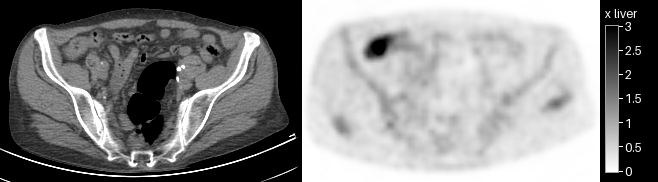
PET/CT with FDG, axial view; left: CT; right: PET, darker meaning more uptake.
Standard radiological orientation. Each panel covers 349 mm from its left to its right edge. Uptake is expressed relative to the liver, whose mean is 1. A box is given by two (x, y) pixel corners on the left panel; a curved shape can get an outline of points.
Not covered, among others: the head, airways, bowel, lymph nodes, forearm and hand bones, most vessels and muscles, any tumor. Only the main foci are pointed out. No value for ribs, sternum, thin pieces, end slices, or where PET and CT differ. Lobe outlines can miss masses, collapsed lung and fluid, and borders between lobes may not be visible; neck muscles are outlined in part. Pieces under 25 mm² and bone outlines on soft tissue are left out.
Pelvic level.
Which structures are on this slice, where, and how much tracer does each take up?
Left iliac artery: (177, 65)-(182, 71). Right iliac artery: (102, 61)-(107, 66). Left iliac vein at (179, 78)-(191, 89). The right iliac vein is at (101, 69)-(107, 79). Left gluteus maximus, outline (243, 115) (253, 119) (249, 128) (226, 136) (196, 153) (186, 153) (216, 125), mean uptake 0.3 times the liver's. The right gluteus maximus is at outline (33, 115) (43, 116) (93, 143) (102, 151) (103, 157) (98, 158) (49, 141) (32, 126), mean uptake 0.6 times the liver's. Left gluteus medius, outline (262, 55) (269, 58) (272, 69) (266, 101) (255, 109) (232, 112) (211, 121) (215, 107) (227, 95) (253, 78), mean uptake 0.6 times the liver's. The right gluteus medius is at (18, 54)-(75, 121), mean uptake 0.5 times the liver's. Left gluteus minimus: outline (254, 51) (257, 53) (251, 76) (236, 89) (224, 94) (244, 75). The right gluteus minimus is at outline (33, 45) (39, 52) (43, 69) (60, 89) (38, 75) (33, 61). The left iliopsoas is at (182, 43)-(243, 88), mean uptake 0.4 times the liver's. Right iliopsoas (52, 52)-(100, 88): mean uptake 0.5 times the liver's. The left ilium is at outline (246, 32) (257, 35) (259, 43) (249, 56) (244, 74) (216, 97) (202, 127) (185, 145) (181, 129) (187, 100) (202, 90) (219, 86) (236, 71) (244, 52), mean uptake 0.9 times the liver's. Right ilium outline (39, 29) (45, 30) (56, 71) (65, 80) (87, 92) (93, 101) (100, 123) (99, 142) (80, 123) (68, 91) (45, 71) (41, 49) (34, 37): mean uptake 1.0 times the liver's. Sacrum, outline (95, 102) (103, 109) (106, 128) (112, 140) (119, 146) (119, 152) (130, 157) (134, 151) (150, 151) (156, 158) (152, 165) (138, 161) (132, 166) (124, 156) (108, 159) (108, 153) (101, 147) (101, 121) and outline (184, 101) (186, 106) (180, 129) (183, 149) (170, 161) (160, 156) (164, 153) (163, 146) (176, 134) (179, 109), mean uptake 0.6 times the liver's.
Further areas of uptake in the abdomen or pelvis: (64, 36)-(89, 56); peak over 3 x liver, where the scale ends.